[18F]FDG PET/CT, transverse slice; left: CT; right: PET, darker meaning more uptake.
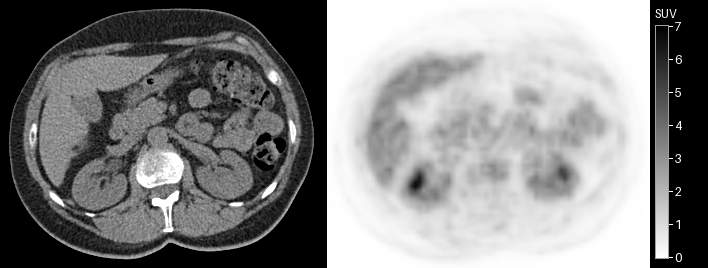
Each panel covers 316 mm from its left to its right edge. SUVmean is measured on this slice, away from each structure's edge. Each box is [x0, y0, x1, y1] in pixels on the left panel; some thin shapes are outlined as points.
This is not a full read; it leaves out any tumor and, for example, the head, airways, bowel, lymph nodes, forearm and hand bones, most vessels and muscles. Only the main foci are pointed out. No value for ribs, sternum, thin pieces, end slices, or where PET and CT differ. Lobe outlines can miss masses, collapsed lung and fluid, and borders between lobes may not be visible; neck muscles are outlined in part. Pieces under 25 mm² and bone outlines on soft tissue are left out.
Abdominal level.
The gallbladder is at [73, 95, 101, 122], SUVmean 1.0, well below the liver. Left kidney, [196, 151, 252, 197], SUVmean 3.2, above the liver. Right kidney, [71, 158, 127, 210], SUVmean 3.5, above the liver. The liver is at outline 159,54 167,56 138,81 118,90 97,90 95,96 72,100 73,107 89,123 89,145 70,160 62,184 56,187 40,159 39,128 43,106 57,72 76,58, SUVmean 2.7. Pancreas [123, 97, 164, 130]: SUVmean 2.2, below the liver. The stomach is at [127, 65, 186, 101], SUVmean 0.9, well below the liver. The aorta is at [147, 126, 167, 147], SUVmean 2.0, below the liver. Inferior vena cava at [122, 131, 139, 147]. The left deep back muscles are at [174, 200, 236, 234], SUVmean 0.8. Right deep back muscles [99, 208, 162, 239]: SUVmean 0.9. Left psoas: [185, 165, 192, 184]. Right psoas: [131, 178, 141, 196]. The vertebra is at [136, 152, 182, 187] and outline 176,191 178,191 178,196 170,205 172,230 167,231 165,230 167,225 165,212 159,205 153,204 153,198 166,200, SUVmean 2.3. Right ribs at [30, 125, 35, 145] and [50, 192, 64, 205]. Left ribs at [270, 71, 281, 84] and [290, 122, 295, 142] and [262, 183, 275, 197] and [230, 203, 241, 205].
On PET there is increased uptake at [231, 167, 240, 180], in or next to the left kidney (peak SUV 5.1 in this picture). On PET there is increased uptake at [82, 171, 97, 193], in or next to the right kidney (peak SUV 6.8 in this picture).